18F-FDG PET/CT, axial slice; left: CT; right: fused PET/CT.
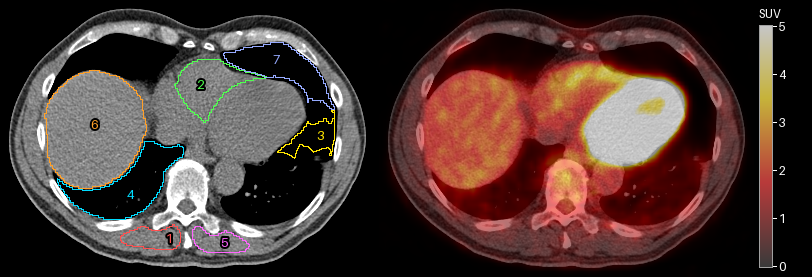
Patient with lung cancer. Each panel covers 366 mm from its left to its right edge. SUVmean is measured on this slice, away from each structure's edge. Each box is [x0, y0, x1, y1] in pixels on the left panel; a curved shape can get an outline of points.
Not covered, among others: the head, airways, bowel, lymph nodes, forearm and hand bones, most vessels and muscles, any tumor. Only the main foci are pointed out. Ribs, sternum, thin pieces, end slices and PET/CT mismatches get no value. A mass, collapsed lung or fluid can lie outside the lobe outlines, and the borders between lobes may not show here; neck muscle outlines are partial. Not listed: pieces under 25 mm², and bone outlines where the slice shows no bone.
Lower chest and upper abdomen.
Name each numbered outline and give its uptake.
1: right paraspinal muscles, mean SUV 0.6
2: right ventricle, mean SUV 2.7, above the liver
3: lower lobe of the left lung, mean SUV 0.4, well below the liver
4: lower lobe of the right lung, mean SUV 1.0, below the liver
5: left paraspinal muscles, mean SUV 0.7
6: liver, mean SUV 2.2
7: upper lobe of the left lung, mean SUV 0.3, well below the liver
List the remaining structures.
Middle lobe of the right lung: [53, 33, 176, 88]; mean SUV 0.4, well below the liver
Heart muscle: outline 257,79 284,79 299,86 306,96 306,113 297,130 271,152 251,160 232,157 218,146 209,126 209,117 230,90; above the display maximum of SUV 5
Right atrium: [154, 83, 202, 135]; mean SUV 2.0, similar to the liver
Left ventricle: [218, 87, 299, 148]; above the display maximum of SUV 5
Aorta: [214, 161, 243, 195]; mean SUV 1.8, below the liver
IVC: [157, 124, 183, 145]
Vertebrae (parts of two levels): [152, 161, 219, 232] and [184, 232, 191, 248]; mean SUV 2.2
Right ribs: [69, 36, 96, 54] and [43, 75, 54, 95] and [38, 124, 43, 149] and [50, 179, 72, 211] and [98, 220, 133, 231]
Left ribs: [300, 46, 317, 65] and [331, 84, 342, 108] and [334, 138, 340, 162] and [292, 193, 322, 226] and [232, 221, 260, 235]